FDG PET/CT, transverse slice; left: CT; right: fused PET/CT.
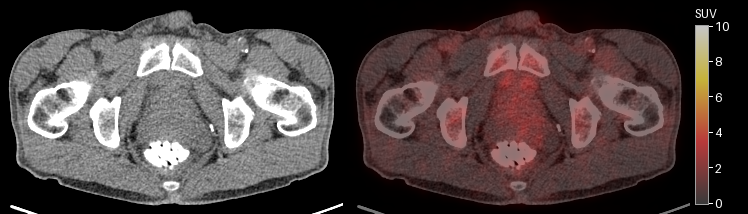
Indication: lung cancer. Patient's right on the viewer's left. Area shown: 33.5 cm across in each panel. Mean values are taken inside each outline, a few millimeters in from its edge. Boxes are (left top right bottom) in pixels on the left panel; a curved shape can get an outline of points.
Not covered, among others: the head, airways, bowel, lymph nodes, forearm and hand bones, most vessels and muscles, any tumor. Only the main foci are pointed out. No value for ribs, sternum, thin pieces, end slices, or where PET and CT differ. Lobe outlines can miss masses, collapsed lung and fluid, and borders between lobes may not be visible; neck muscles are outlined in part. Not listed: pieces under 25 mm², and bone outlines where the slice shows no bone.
The slice passes through the pelvis.
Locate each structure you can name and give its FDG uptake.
On this slice:
Bladder: (154 75 195 143); SUV up to 3.0 here
Left femoral artery: (240 43 245 50)
Right femoral artery: (94 38 102 47)
Left gluteus maximus: (191 140 317 191); mean SUV 0.7
Right gluteus maximus: (26 138 153 193); mean SUV 0.7
Left iliopsoas muscle: (249 46 287 76); mean SUV 1.2
Right iliopsoas muscle: (63 46 93 71); mean SUV 0.9
Left ischium: (222 97 254 148); mean SUV 1.4
Left pubis: (172 42 201 76); mean SUV 2.0
Right ischium: (90 97 120 147); mean SUV 1.6
Right pubis: (136 44 169 75); mean SUV 1.8
Coccyx or lowest sacrum: (162 182 178 190)
Left femur: (244 72 316 136); mean SUV 0.7
Right femur: (27 78 92 137); mean SUV 0.7